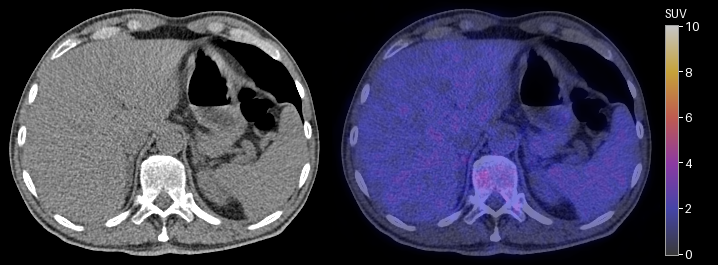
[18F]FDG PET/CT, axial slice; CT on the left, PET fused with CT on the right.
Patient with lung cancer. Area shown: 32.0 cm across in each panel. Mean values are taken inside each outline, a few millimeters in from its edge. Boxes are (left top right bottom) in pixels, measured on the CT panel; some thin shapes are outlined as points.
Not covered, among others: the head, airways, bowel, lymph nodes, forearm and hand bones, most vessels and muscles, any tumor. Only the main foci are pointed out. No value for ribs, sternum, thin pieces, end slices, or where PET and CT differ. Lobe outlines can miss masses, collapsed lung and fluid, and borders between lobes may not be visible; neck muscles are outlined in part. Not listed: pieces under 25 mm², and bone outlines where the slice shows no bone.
Abdomen.
| Structure | Location | Uptake |
|---|---|---|
| left adrenal | (193 145 199 164) | - |
| right adrenal | (128 156 133 182) | - |
| left kidney | (197 169 227 204) | - |
| liver | (25 35 190 221) | mean SUV 1.9 |
| spleen | (213 106 304 218) | mean SUV 2.1 |
| stomach with its contents | (177 46 246 155) | mean SUV 0.8 |
| aorta | (156 126 184 153) | mean SUV 1.7 |
| IVC | (123 132 145 153) | mean SUV 1.5 |
| portal or splenic vein | (242 140 253 156) | - |
| left paraspinal muscles | (170 219 227 241) | mean SUV 1.0 |
| right paraspinal muscles | (105 220 158 241) | mean SUV 0.9 |
| vertebrae (parts of two levels) | (131 156 193 224) and (159 228 167 241) | mean SUV 2.5 |
| right ribs | (53 40 75 58) and (29 85 36 101) and (19 126 25 144) and (23 171 35 195) and (105 212 128 225) and (54 214 82 230) | - |
| left ribs | (296 80 302 96) and (305 122 310 136) and (300 163 309 185) and (187 195 221 224) and (250 211 281 228) | - |